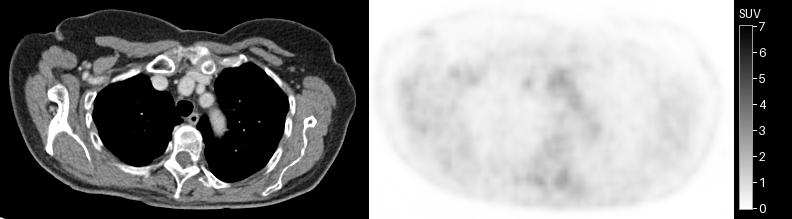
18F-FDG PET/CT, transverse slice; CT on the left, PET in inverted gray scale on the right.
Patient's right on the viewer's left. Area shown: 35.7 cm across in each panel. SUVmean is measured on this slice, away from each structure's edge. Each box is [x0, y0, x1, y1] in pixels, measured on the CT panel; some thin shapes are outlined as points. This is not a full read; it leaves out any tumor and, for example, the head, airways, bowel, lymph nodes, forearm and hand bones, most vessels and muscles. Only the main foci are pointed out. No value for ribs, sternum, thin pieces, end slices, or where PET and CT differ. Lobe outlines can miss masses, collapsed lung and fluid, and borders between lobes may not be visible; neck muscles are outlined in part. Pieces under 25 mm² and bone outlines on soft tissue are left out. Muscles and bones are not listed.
Thoracic level.
Structures:
- Lower lobe of the left lung: [207, 157, 249, 181]
- Upper lobe of the left lung: [198, 63, 288, 173]; mean SUV 0.6
- Upper lobe of the right lung: [93, 76, 181, 165]; mean SUV 0.5
- Aorta: [216, 119, 221, 127]